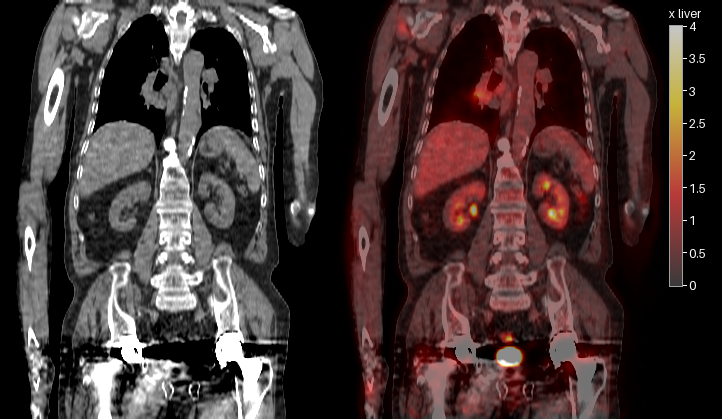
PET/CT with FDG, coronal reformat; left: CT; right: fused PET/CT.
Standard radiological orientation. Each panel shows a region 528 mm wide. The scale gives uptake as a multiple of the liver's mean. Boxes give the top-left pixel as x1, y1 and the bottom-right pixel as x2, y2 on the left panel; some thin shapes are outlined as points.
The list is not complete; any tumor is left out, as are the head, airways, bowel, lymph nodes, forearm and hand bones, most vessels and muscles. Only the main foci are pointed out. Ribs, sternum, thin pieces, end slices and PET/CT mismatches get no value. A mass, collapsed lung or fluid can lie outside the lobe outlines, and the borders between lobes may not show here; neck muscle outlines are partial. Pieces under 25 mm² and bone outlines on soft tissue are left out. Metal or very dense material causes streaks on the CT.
The plane lies in the middle of the trunk.
On this slice:
Left kidney: x1=198 y1=172 x2=234 y2=227; mean uptake 1.4 times the liver's
Right kidney: x1=109 y1=181 x2=150 y2=230; mean uptake 1.1 times the liver's
Liver: x1=80 y1=122 x2=154 y2=196; mean uptake on this slice 1.1 times the whole liver's mean
Left lower lobe: x1=197 y1=97 x2=251 y2=140; mean uptake 0.4 times the liver's
Right lower lobe: outline 125,97 134,97 139,106 146,106 147,113 150,106 153,106 154,109 160,109 160,112 163,113 164,124 163,130 158,134 159,143 157,143 156,134 150,127 147,127 146,124 141,124 140,121 130,121 129,118 113,118 112,121 103,121 94,130 100,109 106,109 107,106 112,106 113,103 120,103; mean uptake 0.5 times the liver's
Right middle lobe: x1=100 y1=81 x2=141 y2=108; mean uptake 0.2 times the liver's
Left upper lobe: x1=191 y1=28 x2=248 y2=115; mean uptake 0.2 times the liver's
Right upper lobe: x1=103 y1=16 x2=167 y2=87; mean uptake 0.2 times the liver's
Spleen: outline 214,125 224,125 233,134 237,134 241,143 247,147 253,158 256,159 259,178 259,187 256,193 252,193 249,190 246,175 243,171 238,171 235,168 235,159 231,155 227,155 224,144 221,143 218,137 214,137 213,133 208,133; mean uptake 0.8 times the liver's
Stomach: x1=200 y1=134 x2=223 y2=155; mean uptake 0.7 times the liver's
Aorta: x1=178 y1=50 x2=204 y2=158; mean uptake 0.7 times the liver's
Portal and splenic vein: x1=225 y1=163 x2=229 y2=168
Pulmonary artery: x1=204 y1=72 x2=215 y2=83
Left deep back muscles: x1=193 y1=0 x2=201 y2=5
Right deep back muscles: x1=164 y1=0 x2=171 y2=2
Left gluteus medius: x1=232 y1=269 x2=271 y2=337; mean uptake 0.4 times the liver's
Right gluteus medius: x1=76 y1=272 x2=110 y2=340; mean uptake 0.4 times the liver's
Left gluteus minimus: x1=238 y1=306 x2=250 y2=337
Right gluteus minimus: x1=98 y1=306 x2=109 y2=340; mean uptake 0.4 times the liver's
Left psoas: x1=192 y1=209 x2=211 y2=262; mean uptake 0.4 times the liver's
Right psoas: x1=134 y1=209 x2=157 y2=274; mean uptake 0.4 times the liver's
Right iliopsoas: x1=124 y1=288 x2=134 y2=312
Left hip bone: x1=213 y1=256 x2=243 y2=362; mean uptake 0.5 times the liver's
Left pubic bone: x1=188 y1=385 x2=198 y2=396
Right hip bone: x1=107 y1=263 x2=147 y2=368; mean uptake 0.4 times the liver's
Right pubic bone: x1=161 y1=381 x2=173 y2=396
Sacrum: x1=155 y1=294 x2=196 y2=309; mean uptake 0.7 times the liver's
Left femur: x1=216 y1=341 x2=271 y2=418; mean uptake 0.1 times the liver's
Right femur: x1=98 y1=385 x2=110 y2=418 and x1=82 y1=366 x2=98 y2=396 and x1=120 y1=341 x2=135 y2=362; mean uptake 0.2 times the liver's
Left humerus: x1=291 y1=203 x2=298 y2=212
Right humerus: x1=44 y1=69 x2=63 y2=124 and x1=73 y1=16 x2=80 y2=27; mean uptake 0.2 times the liver's
Left scapula: outline 248,22 253,22 254,25 266,25 268,40 271,44 275,44 274,52 264,52 261,34 254,30 and x1=269 y1=6 x2=290 y2=18; mean uptake 0.5 times the liver's
Right scapula: x1=77 y1=9 x2=107 y2=40 and x1=67 y1=0 x2=88 y2=2; mean uptake 0.4 times the liver's
Vertebrae (parts of 13 levels): x1=178 y1=0 x2=187 y2=2 and x1=170 y1=3 x2=193 y2=15 and outline 161,6 165,6 168,13 176,13 175,21 177,25 185,25 187,16 196,16 197,13 202,12 202,9 204,9 204,12 201,13 196,21 192,22 190,30 170,30 169,19 162,12 and x1=170 y1=31 x2=188 y2=49 and x1=172 y1=47 x2=182 y2=58 and x1=169 y1=141 x2=172 y2=143 and x1=164 y1=147 x2=178 y2=165 and x1=161 y1=163 x2=187 y2=180 and x1=156 y1=184 x2=190 y2=205 and x1=158 y1=209 x2=190 y2=227 and x1=160 y1=231 x2=190 y2=249 and x1=156 y1=253 x2=166 y2=265 and x1=182 y1=253 x2=193 y2=262 and x1=166 y1=266 x2=181 y2=271 and x1=151 y1=272 x2=201 y2=293; mean uptake 0.8 times the liver's
Right ribs: x1=151 y1=6 x2=160 y2=15 and x1=119 y1=25 x2=129 y2=37 and x1=107 y1=50 x2=111 y2=58 and x1=100 y1=69 x2=103 y2=77 and x1=95 y1=88 x2=99 y2=96 and x1=92 y1=103 x2=97 y2=112 and x1=87 y1=122 x2=94 y2=133 and x1=81 y1=141 x2=87 y2=152 and x1=77 y1=166 x2=81 y2=177 and x1=74 y1=197 x2=77 y2=208
Left ribs: x1=203 y1=13 x2=214 y2=21 and x1=228 y1=28 x2=240 y2=40 and x1=191 y1=28 x2=194 y2=33 and x1=243 y1=50 x2=248 y2=58 and x1=249 y1=72 x2=252 y2=80 and x1=249 y1=88 x2=254 y2=96 and x1=252 y1=103 x2=256 y2=115 and x1=252 y1=119 x2=257 y2=130 and x1=254 y1=138 x2=258 y2=152 and x1=260 y1=166 x2=264 y2=180 and x1=261 y1=194 x2=265 y2=205 and x1=257 y1=222 x2=261 y2=227
On PET there is increased uptake at x1=208 y1=181 x2=215 y2=190, x1=214 y1=209 x2=224 y2=221 and x1=225 y1=209 x2=229 y2=215, in or next to the left kidney (brightest of these: peak over 4 x liver, where the scale ends). On PET there is increased uptake at x1=123 y1=216 x2=128 y2=224 and x1=136 y1=203 x2=142 y2=215, in or next to the right kidney (brightest of these: peak over 4 x liver, where the scale ends).
Focal uptake in the chest, right of the midline, next to the right middle lobe, at x1=139 y1=88 x2=157 y2=99: peak uptake 2.0 times the liver's mean.
Further areas of uptake in the abdomen or pelvis: x1=162 y1=347 x2=188 y2=365 and x1=172 y1=335 x2=176 y2=340; brightest of these: peak over 4 x liver, where the scale ends.